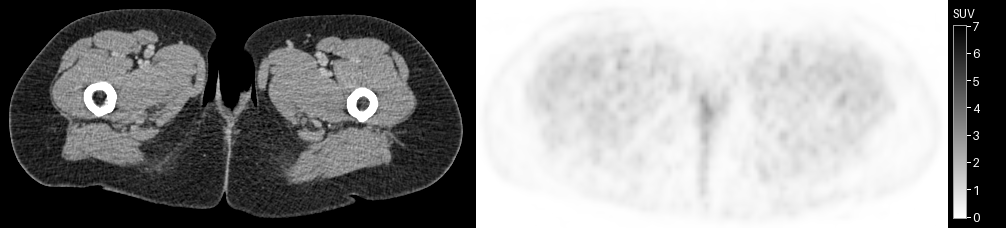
18F-FDG PET/CT, axial view; CT on the left, PET in inverted gray scale on the right.
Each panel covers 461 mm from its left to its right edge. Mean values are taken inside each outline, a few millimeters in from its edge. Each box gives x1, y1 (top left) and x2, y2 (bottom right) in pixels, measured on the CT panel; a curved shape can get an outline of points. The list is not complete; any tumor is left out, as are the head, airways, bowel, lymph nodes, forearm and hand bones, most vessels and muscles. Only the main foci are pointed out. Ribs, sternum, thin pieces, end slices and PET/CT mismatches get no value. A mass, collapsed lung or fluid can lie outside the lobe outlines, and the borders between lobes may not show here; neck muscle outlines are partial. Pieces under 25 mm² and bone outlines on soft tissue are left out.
Level of the upper thighs, below the pelvic bones.
On this slice:
Left gluteus maximus: x1=300 y1=130 x2=387 y2=176; SUVmean 0.8
Right gluteus maximus: x1=70 y1=125 x2=140 y2=161; SUVmean 0.7
Left femur: x1=347 y1=87 x2=377 y2=121; SUVmean 1.1
Right femur: x1=84 y1=82 x2=116 y2=115; SUVmean 0.9